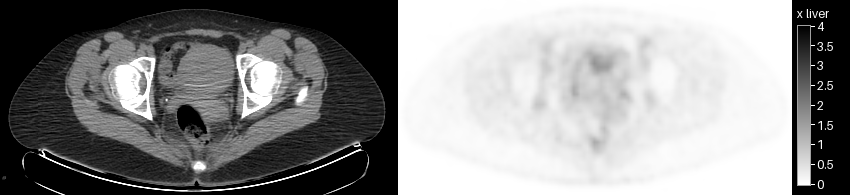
[18F]FDG PET/CT, axial slice; left: CT; right: PET, darker meaning more uptake.
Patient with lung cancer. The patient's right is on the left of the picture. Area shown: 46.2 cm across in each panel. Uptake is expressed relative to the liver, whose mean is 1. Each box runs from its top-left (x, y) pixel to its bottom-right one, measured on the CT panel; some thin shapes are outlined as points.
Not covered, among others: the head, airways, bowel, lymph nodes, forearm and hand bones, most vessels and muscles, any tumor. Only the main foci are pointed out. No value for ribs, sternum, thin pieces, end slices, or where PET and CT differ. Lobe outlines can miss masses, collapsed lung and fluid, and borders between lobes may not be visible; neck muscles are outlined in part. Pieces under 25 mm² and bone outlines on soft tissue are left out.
The slice passes through the pelvis.
The left external iliac or femoral artery is at (246, 40) to (252, 46). Right external iliac or femoral artery: (140, 44) to (145, 49). The left external iliac or femoral vein is at (238, 44) to (246, 52). The right external iliac or femoral vein is at (146, 46) to (154, 55). Left gluteus maximus outline (310, 101) (317, 103) (317, 113) (310, 121) (262, 142) (232, 160) (222, 164) (215, 162) (217, 151) (249, 127): mean uptake 0.2 times the liver's. The right gluteus maximus is at outline (77, 105) (128, 120) (141, 127) (173, 148) (180, 157) (179, 163) (170, 163) (131, 143) (88, 129) (76, 114), mean uptake 0.3 times the liver's. The right gluteus medius is at (67, 60) to (92, 104), mean uptake 0.3 times the liver's. Left gluteus minimus at (291, 61) to (300, 84). Right gluteus minimus at (89, 77) to (105, 99). Left iliopsoas (250, 35) to (283, 57): mean uptake 0.3 times the liver's. The right iliopsoas is at (110, 38) to (138, 58), mean uptake 0.4 times the liver's. Left hip bone around the acetabulum, (237, 54) to (271, 117), mean uptake 0.5 times the liver's. Right hip bone around the acetabulum, (121, 57) to (154, 119), mean uptake 0.6 times the liver's. Coccyx or lowest sacrum: (193, 162) to (204, 170). Left femur, (250, 60) to (281, 95) and (298, 90) to (306, 101), mean uptake 0.1 times the liver's. Right femur (109, 64) to (140, 99): mean uptake 0.2 times the liver's.